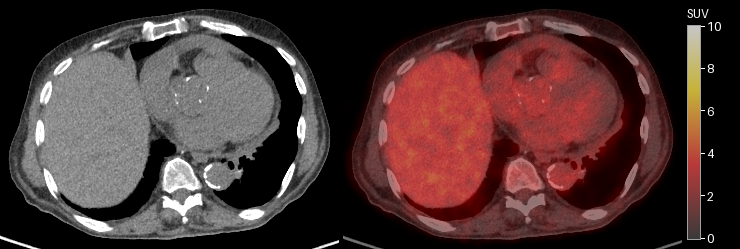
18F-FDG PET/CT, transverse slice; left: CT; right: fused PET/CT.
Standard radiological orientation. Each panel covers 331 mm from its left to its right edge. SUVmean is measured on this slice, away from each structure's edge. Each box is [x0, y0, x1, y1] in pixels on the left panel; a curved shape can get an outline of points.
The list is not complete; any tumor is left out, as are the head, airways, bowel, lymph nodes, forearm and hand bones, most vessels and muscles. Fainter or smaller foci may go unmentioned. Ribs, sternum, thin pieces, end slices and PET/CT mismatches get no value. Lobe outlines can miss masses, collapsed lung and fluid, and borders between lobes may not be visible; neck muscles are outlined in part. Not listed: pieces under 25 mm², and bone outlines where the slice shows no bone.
Level of the lung bases and upper abdomen.
[{"structure": "liver", "location": "[45, 54, 149, 207]", "uptake": "SUVmean 3.5"}, {"structure": "left lower lobe", "location": "[216, 132, 296, 207]", "uptake": "SUVmean 1.0"}, {"structure": "right lower lobe", "location": "outline 157,140 169,143 173,151 162,157 155,185 135,213 116,219 96,219 66,202 85,209 126,205 145,173 151,146", "uptake": "SUVmean 1.6"}, {"structure": "right middle lobe", "location": "[130, 38, 166, 57]"}, {"structure": "left upper lobe", "location": "outline 225,35 261,41 286,61 301,98 296,134 276,131 282,98 270,72", "uptake": "SUVmean 0.7"}, {"structure": "myocardium", "location": "outline 242,69 256,70 268,79 274,93 274,105 261,132 248,140 235,141 230,135 250,127 260,116 265,101 263,90 251,80 244,80 223,94 211,91 210,86", "uptake": "SUVmean 1.8"}, {"structure": "left atrium", "location": "[175, 113, 229, 148]", "uptake": "SUVmean 2.8"}, {"structure": "right atrium", "location": "[141, 58, 178, 121]", "uptake": "SUVmean 2.8"}, {"structure": "left ventricle", "location": "[201, 81, 264, 134]", "uptake": "SUVmean 2.8"}, {"structure": "right ventricle", "location": "[192, 50, 244, 84]", "uptake": "SUVmean 2.6"}, {"structure": "aorta", "location": "[203, 161, 232, 188] and [176, 83, 189, 100]", "uptake": "SUVmean 2.9"}, {"structure": "left deep back muscles", "location": "[190, 209, 232, 225]", "uptake": "SUVmean 1.3"}, {"structure": "right deep back muscles", "location": "[133, 210, 178, 230]", "uptake": "SUVmean 1.2"}, {"structure": "sternum", "location": "[149, 20, 182, 39]"}, {"structure": "vertebra", "location": "[164, 158, 198, 192] and [163, 198, 201, 214]", "uptake": "SUVmean 2.5"}, {"structure": "right ribs", "location": "[54, 60, 69, 74] and [40, 84, 50, 103] and [36, 122, 43, 145] and [45, 171, 56, 198] and [77, 217, 111, 231]"}, {"structure": "left ribs", "location": "[232, 27, 246, 35] and [279, 50, 295, 65] and [296, 76, 305, 94] and [297, 119, 304, 142] and [277, 166, 293, 197] and [239, 210, 261, 219]"}]